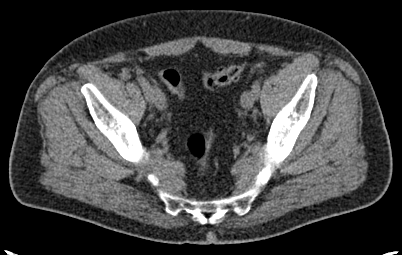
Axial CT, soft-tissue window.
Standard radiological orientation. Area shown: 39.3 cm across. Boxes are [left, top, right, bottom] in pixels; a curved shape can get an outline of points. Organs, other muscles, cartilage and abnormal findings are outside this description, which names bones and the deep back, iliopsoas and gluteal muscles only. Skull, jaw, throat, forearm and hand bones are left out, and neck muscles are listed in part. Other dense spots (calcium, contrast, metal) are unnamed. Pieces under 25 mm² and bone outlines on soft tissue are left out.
Pelvis.
[{"structure": "left iliac bone", "location": "outline 311,73 315,73 316,86 309,118 296,136 289,154 270,164 270,175 264,183 262,170 267,166 271,124"}, {"structure": "right iliac bone", "location": "[81, 83, 141, 161]"}, {"structure": "sacrum", "location": "outline 259,175 261,183 247,212 238,214 230,206 218,223 211,223 210,218 215,214 212,211 203,212 206,223 195,220 184,209 175,215 170,214 165,211 164,201 159,195 161,192 196,202 221,201 252,190"}, {"structure": "left gluteus maximus", "location": "[250, 159, 363, 221]"}, {"structure": "right gluteus maximus", "location": "[43, 159, 165, 224]"}, {"structure": "left gluteus medius", "location": "[289, 79, 357, 172]"}, {"structure": "right gluteus medius", "location": "[41, 94, 96, 166]"}, {"structure": "left gluteus minimus", "location": "outline 324,76 336,77 336,84 322,121 310,140 300,144 301,131 311,118 318,85"}, {"structure": "right gluteus minimus", "location": "outline 67,87 79,91 86,113 105,134 116,155 98,147 84,132 67,103 64,93"}, {"structure": "left iliopsoas muscle", "location": "[258, 54, 316, 113]"}, {"structure": "right iliopsoas muscle", "location": "[80, 67, 142, 118]"}]